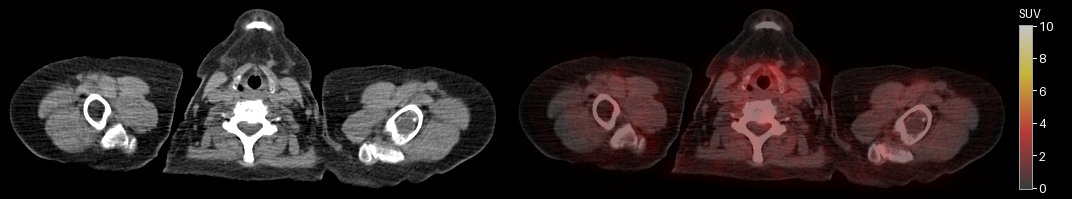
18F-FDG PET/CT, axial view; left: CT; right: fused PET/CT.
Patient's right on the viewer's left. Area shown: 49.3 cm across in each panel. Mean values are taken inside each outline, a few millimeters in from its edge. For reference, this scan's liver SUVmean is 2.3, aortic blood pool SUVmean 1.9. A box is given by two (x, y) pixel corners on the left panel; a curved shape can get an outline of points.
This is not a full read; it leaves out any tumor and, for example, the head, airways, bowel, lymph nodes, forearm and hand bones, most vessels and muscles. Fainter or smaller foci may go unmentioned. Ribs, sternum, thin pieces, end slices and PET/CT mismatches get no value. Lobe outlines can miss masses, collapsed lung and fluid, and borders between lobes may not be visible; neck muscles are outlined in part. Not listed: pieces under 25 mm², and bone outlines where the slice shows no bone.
Level of the middle cervical spine.
[{"structure": "left deep back muscles (part)", "location": "(255, 138)-(280, 160)", "uptake": "SUVmean about 1.1"}, {"structure": "right deep back muscles (part)", "location": "(215, 135)-(239, 156)", "uptake": "SUVmean about 1.3"}, {"structure": "left clavicle", "location": "(359, 144)-(371, 161)"}, {"structure": "right clavicle", "location": "(129, 140)-(134, 147)"}, {"structure": "left humerus", "location": "(384, 104)-(422, 146)", "uptake": "SUVmean about 1.1"}, {"structure": "right humerus", "location": "(84, 94)-(110, 129)", "uptake": "SUVmean about 1.0"}, {"structure": "left scapula", "location": "(370, 136)-(402, 162)", "uptake": "SUVmean about 1.1"}, {"structure": "right scapula", "location": "(102, 126)-(127, 147)"}, {"structure": "cervical vertebrae (parts of two levels)", "location": "(241, 101)-(259, 109) and outline (260, 101) (265, 106) (264, 119) (273, 124) (276, 131) (261, 134) (251, 144) (253, 160) (249, 162) (245, 160) (245, 144) (223, 123) (235, 116) (237, 104) (245, 107) (246, 112) (253, 112)"}]